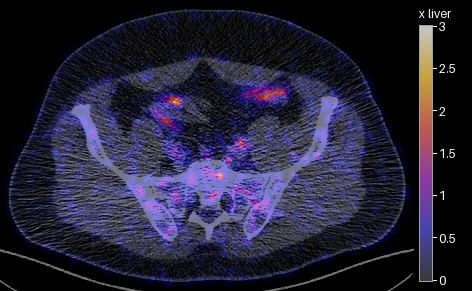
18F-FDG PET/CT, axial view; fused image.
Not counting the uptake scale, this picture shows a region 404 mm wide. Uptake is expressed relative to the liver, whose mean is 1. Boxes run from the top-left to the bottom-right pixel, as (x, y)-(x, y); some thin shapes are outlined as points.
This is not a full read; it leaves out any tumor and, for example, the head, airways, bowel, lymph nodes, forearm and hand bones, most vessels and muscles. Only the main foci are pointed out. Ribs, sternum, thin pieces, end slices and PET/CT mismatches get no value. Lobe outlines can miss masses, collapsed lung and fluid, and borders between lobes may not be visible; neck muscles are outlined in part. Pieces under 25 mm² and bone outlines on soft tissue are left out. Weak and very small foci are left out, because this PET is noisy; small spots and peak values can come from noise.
Pelvis.
| Structure | Location | Uptake |
|---|---|---|
| right iliac artery | (164, 138)-(173, 145) | - |
| left iliac vein | (232, 141)-(246, 159) | - |
| right iliac vein | (166, 144)-(177, 157) | - |
| left paraspinal muscles | (215, 224)-(242, 248) | about 0.2 x liver |
| right paraspinal muscles | (178, 223)-(203, 246) | about 0.2 x liver |
| left gluteus maximus | outline (352, 192) (359, 196) (359, 203) (343, 219) (268, 251) (255, 248) (255, 243) (264, 233) (284, 218) (308, 212) | about 0.1 x liver |
| right gluteus maximus | outline (58, 192) (70, 200) (153, 232) (162, 243) (162, 254) (147, 254) (78, 225) (61, 212) (57, 203) | about 0.2 x liver |
| left gluteus medius | (278, 115)-(362, 211) | about 0.2 x liver |
| right gluteus medius | (52, 136)-(140, 216) | about 0.2 x liver |
| left gluteus minimus | outline (337, 116) (339, 116) (340, 123) (337, 132) (337, 146) (325, 160) (314, 166) (331, 142) (332, 124) | - |
| right gluteus minimus | outline (69, 121) (76, 121) (85, 148) (109, 174) (89, 168) (73, 154) (67, 132) | about 0.1 x liver |
| left iliopsoas muscle | (246, 100)-(322, 168) | about 0.2 x liver |
| right iliopsoas muscle | (95, 113)-(162, 172) | about 0.2 x liver |
| left iliac bone | outline (323, 96) (334, 96) (337, 100) (326, 126) (325, 148) (316, 159) (291, 176) (268, 222) (256, 236) (247, 239) (243, 223) (250, 209) (263, 199) (269, 180) (266, 173) (285, 169) (311, 146) (323, 117) | about 0.6 x liver |
| right iliac bone | outline (78, 104) (88, 104) (100, 145) (109, 159) (134, 175) (149, 175) (148, 186) (154, 200) (168, 210) (176, 226) (173, 240) (164, 239) (154, 228) (137, 196) (120, 176) (93, 157) (87, 148) (86, 132) (72, 112) | about 0.6 x liver |
| sacrum | (149, 160)-(268, 239) | about 0.7 x liver |